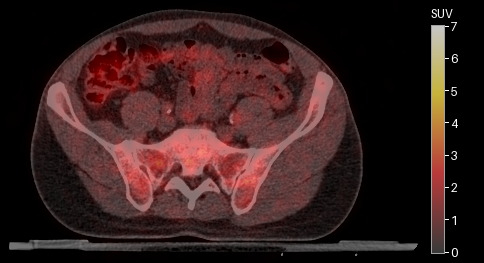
FDG PET/CT, axial slice; PET fused with CT.
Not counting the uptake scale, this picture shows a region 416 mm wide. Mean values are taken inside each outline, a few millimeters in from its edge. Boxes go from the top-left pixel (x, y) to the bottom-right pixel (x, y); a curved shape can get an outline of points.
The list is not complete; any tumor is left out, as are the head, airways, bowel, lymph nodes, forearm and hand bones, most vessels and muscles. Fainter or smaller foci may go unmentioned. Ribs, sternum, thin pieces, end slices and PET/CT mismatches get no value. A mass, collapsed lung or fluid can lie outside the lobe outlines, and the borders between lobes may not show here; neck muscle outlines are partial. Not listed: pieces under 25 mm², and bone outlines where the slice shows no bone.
Pelvic level.
Anatomy and uptake:
Left iliac artery: (229, 112) to (235, 123)
Right iliac artery: (160, 101) to (172, 113)
Left iliac vein: (218, 126) to (239, 140); SUVmean about 1.1
Right iliac vein: (158, 115) to (172, 131)
Left deep back muscles: (198, 194) to (228, 219); SUVmean about 0.6
Right deep back muscles: (155, 191) to (186, 216); SUVmean about 0.7
Left gluteus maximus: (247, 177) to (319, 222); SUVmean about 0.7
Right gluteus maximus: (79, 175) to (128, 214); SUVmean about 0.6
Left gluteus medius: outline (337, 103) (342, 107) (343, 128) (328, 159) (280, 190) (267, 191) (264, 183) (284, 152) (317, 132) (333, 104); SUVmean about 0.7
Right gluteus medius: outline (50, 114) (91, 141) (114, 163) (122, 178) (118, 185) (110, 187) (99, 182) (64, 151) (50, 126); SUVmean about 0.7
Left iliopsoas: (235, 81) to (312, 143); SUVmean about 0.8
Right iliopsoas: (75, 92) to (159, 140); SUVmean about 0.9
Left ilium: outline (319, 71) (329, 74) (332, 79) (321, 119) (279, 153) (256, 191) (255, 202) (249, 210) (236, 213) (231, 196) (237, 179) (247, 170) (256, 149) (276, 145) (302, 124) (310, 110); SUVmean about 1.7
Right ilium: outline (56, 82) (63, 83) (75, 116) (88, 129) (115, 145) (124, 140) (132, 142) (130, 156) (152, 188) (152, 201) (146, 210) (139, 210) (128, 201) (124, 179) (107, 149) (65, 121) (48, 105) (48, 88); SUVmean about 1.6
Sacrum: (130, 129) to (253, 193) and outline (174, 177) (178, 177) (190, 191) (198, 188) (207, 179) (212, 180) (220, 191) (202, 191) (193, 200) (190, 208) (188, 197) (178, 188) (165, 190) (165, 185); SUVmean about 2.0